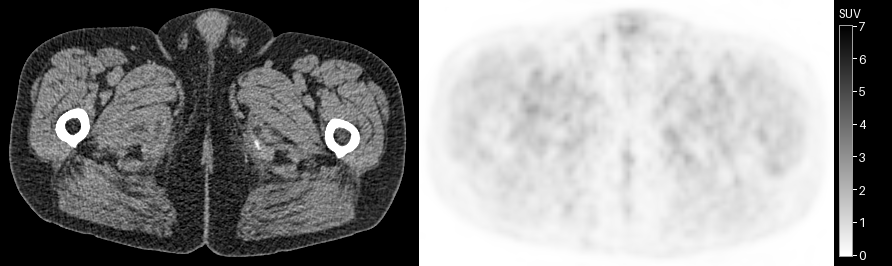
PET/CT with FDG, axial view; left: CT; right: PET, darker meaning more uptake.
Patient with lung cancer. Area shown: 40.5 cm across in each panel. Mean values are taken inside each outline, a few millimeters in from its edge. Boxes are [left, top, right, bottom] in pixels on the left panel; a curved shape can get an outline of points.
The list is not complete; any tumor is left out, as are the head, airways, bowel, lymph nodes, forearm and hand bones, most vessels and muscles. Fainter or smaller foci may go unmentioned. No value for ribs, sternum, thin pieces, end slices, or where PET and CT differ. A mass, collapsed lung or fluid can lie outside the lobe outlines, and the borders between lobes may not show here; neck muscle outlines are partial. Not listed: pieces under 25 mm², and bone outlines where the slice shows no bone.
Level of the upper thighs, below the pelvic bones.
[{"structure": "left gluteus maximus", "location": "[243, 168, 351, 237]", "uptake": "SUVmean about 0.8"}, {"structure": "right gluteus maximus", "location": "[61, 162, 171, 231]", "uptake": "SUVmean about 0.7"}, {"structure": "left ischium", "location": "[254, 139, 260, 149]"}, {"structure": "left femur", "location": "[325, 118, 359, 157]", "uptake": "SUVmean about 1.1"}, {"structure": "right femur", "location": "[55, 108, 89, 146]", "uptake": "SUVmean about 0.7"}]